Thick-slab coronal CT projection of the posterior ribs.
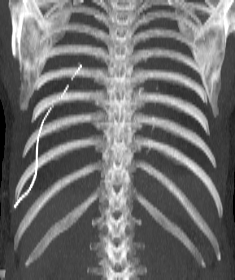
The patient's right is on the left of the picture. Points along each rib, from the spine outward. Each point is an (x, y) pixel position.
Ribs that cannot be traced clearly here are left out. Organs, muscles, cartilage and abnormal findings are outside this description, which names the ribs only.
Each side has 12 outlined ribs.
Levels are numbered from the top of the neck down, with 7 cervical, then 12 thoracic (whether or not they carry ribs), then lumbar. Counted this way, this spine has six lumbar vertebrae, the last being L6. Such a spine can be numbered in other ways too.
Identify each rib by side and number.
Right 3rd rib: (96, 1)
Left 3rd rib: (153, 2)
Right 4th rib: (94, 12)
Left 4th rib: (152, 15) (172, 15)
Right 5th rib: (92, 31) (72, 26)
Left 5th rib: (150, 31) (171, 34)
Right 6th rib: (91, 50) (70, 49) (49, 56)
Left 6th rib: (149, 52) (170, 54) (191, 62)
Right 7th rib: (91, 73) (70, 71) (49, 76)
Left 7th rib: (149, 74) (170, 76) (191, 84)
Right 8th rib: (91, 95) (70, 95) (49, 102)
Left 8th rib: (149, 97) (170, 101) (191, 109)
Right 9th rib: (90, 117) (69, 121) (48, 128)
Left 9th rib: (149, 120) (169, 125) (190, 136)
Right 10th rib: (89, 141) (68, 147) (47, 156)
Left 10th rib: (148, 142) (168, 151) (188, 162)
Right 11th rib: (88, 169) (66, 179) (45, 197)
Left 11th rib: (146, 166) (166, 181) (187, 204)
Right 12th rib: (87, 202) (66, 221) (46, 240)
Left 12th rib: (145, 202) (166, 223) (187, 242)